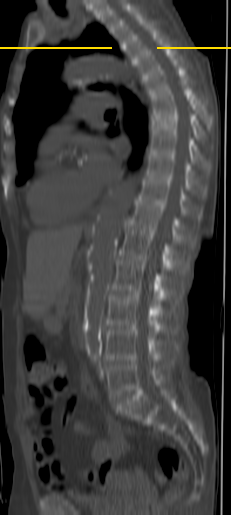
Sagittal CT along the spine; the yellow line, broken over the vertebra, marks the level of the next picture.
The slice is at T4.
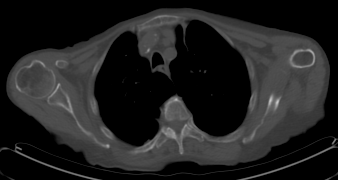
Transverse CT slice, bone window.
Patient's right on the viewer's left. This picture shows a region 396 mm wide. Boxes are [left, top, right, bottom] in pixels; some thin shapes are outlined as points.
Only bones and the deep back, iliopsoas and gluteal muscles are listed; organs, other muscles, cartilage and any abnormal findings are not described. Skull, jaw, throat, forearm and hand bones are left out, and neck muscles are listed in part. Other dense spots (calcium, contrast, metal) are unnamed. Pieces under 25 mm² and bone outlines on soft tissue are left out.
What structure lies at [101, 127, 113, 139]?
Right 4th rib.
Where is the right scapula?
Outline 57,83 68,93 79,123 99,141 107,143 107,147 84,132 71,113 49,103 46,97 and [56, 61, 64, 66].
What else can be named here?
Left 4th rib: [249, 93, 255, 111]
Left 3rd rib: [246, 61, 253, 77]
Part of T5: [180, 124, 202, 141] and [156, 128, 175, 146]
Left humerus: [288, 48, 315, 68]
Left deep back muscles: [184, 138, 203, 153]
Left scapula: outline 272,92 280,97 276,108 268,111 261,125 256,129 252,140 244,143 243,138 249,136 256,125 260,123
Right humerus: [15, 60, 55, 97]
Right deep back muscles: [157, 140, 177, 155]
Left 5th rib: [210, 130, 241, 142] and [189, 118, 208, 138]
T4 vertebra: [165, 99, 188, 120] and [171, 135, 183, 153]
Left 2nd rib: [217, 29, 232, 44]
Sternum: [140, 15, 178, 29]
Right 2nd rib: [92, 56, 103, 75]
Right 3rd rib: [91, 100, 96, 114]
Right 5th rib: [132, 136, 158, 153]